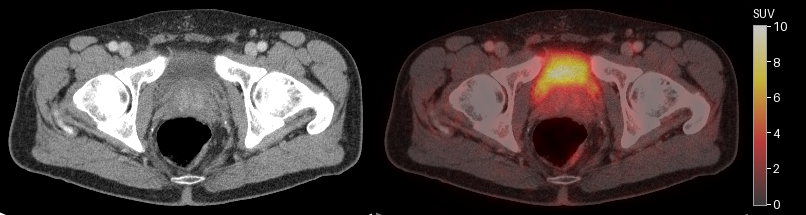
PET/CT with FDG, axial view; left: CT; right: fused PET/CT.
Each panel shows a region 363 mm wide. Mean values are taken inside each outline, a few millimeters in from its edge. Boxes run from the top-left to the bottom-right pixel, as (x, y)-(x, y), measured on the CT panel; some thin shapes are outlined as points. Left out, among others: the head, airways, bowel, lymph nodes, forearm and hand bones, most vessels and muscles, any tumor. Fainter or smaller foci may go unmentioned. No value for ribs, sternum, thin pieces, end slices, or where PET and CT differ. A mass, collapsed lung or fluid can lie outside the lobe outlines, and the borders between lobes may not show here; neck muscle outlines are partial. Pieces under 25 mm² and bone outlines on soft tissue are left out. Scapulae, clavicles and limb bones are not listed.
Pelvis.
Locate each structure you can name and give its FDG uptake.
Outlined structures:
- Left iliac or femoral artery: (257, 40)-(267, 50)
- Right iliac or femoral artery: (108, 42)-(116, 50)
- Left iliac or femoral vein: (245, 42)-(256, 56)
- Right iliac or femoral vein: (119, 42)-(132, 56)
- Left gluteus maximus: (211, 133)-(338, 189); SUVmean 0.7
- Right gluteus maximus: (37, 133)-(163, 189); SUVmean 0.6
- Right gluteus medius: (36, 85)-(61, 128); SUVmean 0.9
- Left iliopsoas: (264, 43)-(297, 68); SUVmean 0.8
- Right iliopsoas: (80, 46)-(112, 67); SUVmean 0.8
- Left hip bone: outline (214, 56) (264, 69) (264, 75) (250, 86) (250, 102) (264, 113) (280, 117) (283, 124) (252, 147) (245, 145) (248, 122) (242, 88) (214, 70); SUVmean 1.2
- Right hip bone: outline (157, 56) (169, 58) (163, 73) (147, 82) (138, 94) (135, 132) (141, 150) (136, 150) (97, 126) (130, 108) (130, 88) (117, 79) (117, 71) (136, 68); SUVmean 1.2
- Coccyx or lowest sacrum: (177, 176)-(201, 182)
There is increased uptake at (158, 53)-(221, 97) (peak SUV 9.3 in this picture).